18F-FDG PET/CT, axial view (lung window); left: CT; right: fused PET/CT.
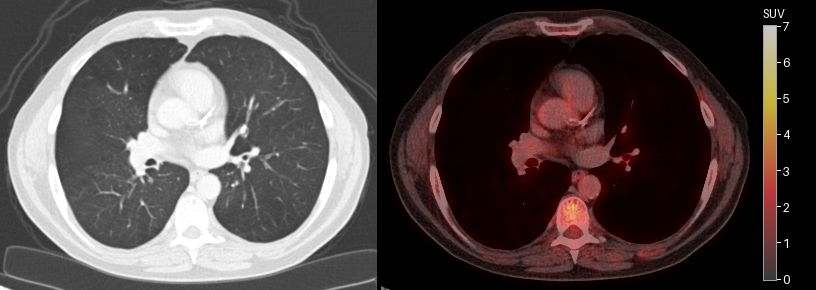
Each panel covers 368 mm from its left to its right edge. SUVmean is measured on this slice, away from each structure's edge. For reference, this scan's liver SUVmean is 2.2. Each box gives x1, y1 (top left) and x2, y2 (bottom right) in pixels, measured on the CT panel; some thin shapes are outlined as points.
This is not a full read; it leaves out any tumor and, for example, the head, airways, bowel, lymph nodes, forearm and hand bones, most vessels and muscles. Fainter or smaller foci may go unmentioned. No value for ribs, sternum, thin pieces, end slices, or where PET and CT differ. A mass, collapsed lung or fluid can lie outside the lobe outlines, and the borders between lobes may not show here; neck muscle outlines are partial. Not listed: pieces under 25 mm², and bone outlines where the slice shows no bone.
The slice passes through the chest.
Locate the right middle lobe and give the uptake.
At x1=75 y1=104 x2=147 y2=168; SUVmean about 0.3, well below the liver.
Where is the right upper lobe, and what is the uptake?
Outline 132,38 174,38 187,47 187,51 157,80 147,109 120,103 98,109 86,117 74,140 77,157 90,169 63,186 55,162 55,133 67,87 94,53 107,44; SUVmean about 0.2, well below the liver.
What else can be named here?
Left upper lobe: x1=186 y1=35 x2=317 y2=152; SUVmean about 0.3, well below the liver
Vertebrae (parts of two levels): x1=171 y1=197 x2=217 y2=248 and x1=189 y1=250 x2=196 y2=259; SUVmean about 2.9
Left atrium: x1=189 y1=144 x2=197 y2=154
Pulmonary artery: x1=137 y1=146 x2=163 y2=159
Right lower lobe: x1=63 y1=161 x2=188 y2=248; SUVmean about 0.4, well below the liver
Junction of the right ventricular outflow tract and the main pulmonary artery: x1=175 y1=69 x2=213 y2=109; SUVmean about 1.1, below the liver
Left ribs: x1=283 y1=52 x2=305 y2=75 and x1=320 y1=103 x2=331 y2=126 and outline 332,160 334,161 334,177 330,191 324,205 308,226 320,206 321,189
Right ribs: x1=71 y1=53 x2=90 y2=74 and x1=49 y1=106 x2=60 y2=132 and outline 51,167 56,170 59,178 66,216 88,242 78,236 67,223 55,200 49,177
Sternum: x1=161 y1=21 x2=202 y2=35
Left deep back muscles: x1=200 y1=246 x2=242 y2=265; SUVmean about 1.0
Aorta: x1=157 y1=98 x2=190 y2=128 and x1=197 y1=175 x2=219 y2=199; SUVmean about 1.4, below the liver
Right deep back muscles: x1=148 y1=247 x2=188 y2=266; SUVmean about 0.9
Left lower lobe: x1=209 y1=110 x2=328 y2=242; SUVmean about 0.3, well below the liver